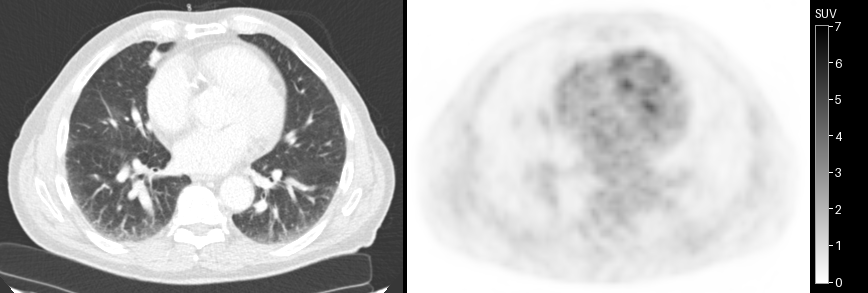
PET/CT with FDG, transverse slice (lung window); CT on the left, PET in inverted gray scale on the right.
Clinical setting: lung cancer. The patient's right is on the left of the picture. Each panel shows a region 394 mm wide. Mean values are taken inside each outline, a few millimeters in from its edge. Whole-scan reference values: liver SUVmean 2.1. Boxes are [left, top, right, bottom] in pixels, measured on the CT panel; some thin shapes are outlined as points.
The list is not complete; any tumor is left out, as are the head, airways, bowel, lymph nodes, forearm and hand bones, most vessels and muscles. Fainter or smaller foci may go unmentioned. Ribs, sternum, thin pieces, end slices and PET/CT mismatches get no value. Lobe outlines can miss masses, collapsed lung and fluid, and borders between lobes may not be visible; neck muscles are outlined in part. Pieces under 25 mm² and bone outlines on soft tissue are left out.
The slice passes through the chest.
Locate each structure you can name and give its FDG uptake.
The left lower lobe is at [232, 160, 340, 244], SUVmean about 0.7, well below the liver. Right lower lobe [66, 143, 190, 242]: SUVmean about 0.7, well below the liver. The right middle lobe is at [67, 41, 174, 153], SUVmean about 0.4, well below the liver. Left upper lobe [238, 34, 345, 171]: SUVmean about 0.4, well below the liver. Myocardium, [229, 80, 287, 143], SUVmean about 2.1, similar to the liver. Left atrium, [177, 121, 248, 171], SUVmean about 1.9, similar to the liver. Right atrium, [147, 61, 191, 131], SUVmean about 2.0, similar to the liver. Left ventricle at [226, 98, 271, 136]. Right ventricle [189, 46, 268, 91]: SUVmean about 2.7, above the liver. Aorta, [191, 92, 225, 127] and [220, 177, 253, 210], SUVmean about 1.8, similar to the liver. The left deep back muscles are at [203, 245, 254, 265], SUVmean about 0.7. Right deep back muscles, [144, 245, 193, 265], SUVmean about 0.8. The left scapula is at [342, 189, 360, 215]. Right scapula at outline 36,179 44,183 62,219 53,214 39,195 35,183. Sternum: [187, 24, 225, 37]. The vertebrae (parts of two levels) are at [178, 188, 220, 224] and [175, 229, 190, 234] and [175, 234, 223, 247], SUVmean about 1.6. Right ribs at outline 101,52 103,52 103,57 96,70 89,75 82,87 72,91 84,69 and [57, 121, 68, 156] and [57, 177, 71, 210] and [171, 218, 179, 232] and [87, 232, 126, 253]. The left ribs are at [295, 51, 325, 79] and [341, 106, 353, 139] and [340, 163, 351, 191] and [221, 217, 226, 230] and outline 321,223 323,227 319,233 299,250 290,254 271,253 299,240.